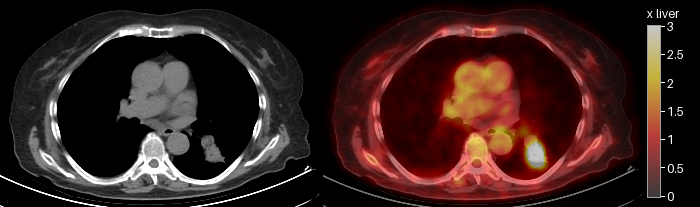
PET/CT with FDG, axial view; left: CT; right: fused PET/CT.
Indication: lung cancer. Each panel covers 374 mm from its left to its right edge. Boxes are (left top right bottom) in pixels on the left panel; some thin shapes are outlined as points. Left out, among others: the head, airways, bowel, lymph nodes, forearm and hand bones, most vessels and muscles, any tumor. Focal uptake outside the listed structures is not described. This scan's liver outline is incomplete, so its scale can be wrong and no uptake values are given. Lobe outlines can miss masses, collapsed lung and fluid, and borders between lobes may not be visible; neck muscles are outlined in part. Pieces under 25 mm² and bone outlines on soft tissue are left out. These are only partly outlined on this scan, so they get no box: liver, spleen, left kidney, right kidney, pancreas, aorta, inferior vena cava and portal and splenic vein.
The slice passes through the chest.
[{"structure": "lower lobe of the left lung", "location": "(173 125 241 178)"}, {"structure": "lower lobe of the right lung", "location": "(58 115 149 176)"}, {"structure": "upper lobe of the left lung", "location": "(166 35 258 150)"}, {"structure": "upper lobe of the right lung", "location": "(58 36 165 118)"}, {"structure": "pulmonary artery", "location": "(163 62 187 94) and (124 95 164 117)"}, {"structure": "left paraspinal muscles", "location": "(158 175 180 188)"}, {"structure": "right paraspinal muscles", "location": "(128 174 150 187)"}, {"structure": "left scapula", "location": "(245 136 277 165)"}, {"structure": "right scapula", "location": "(41 152 74 177)"}, {"structure": "sternum", "location": "(147 28 172 37)"}, {"structure": "vertebrae (parts of two levels)", "location": "(131 136 175 179) and (150 174 156 182)"}, {"structure": "right ribs", "location": "(93 38 108 51) and (58 74 68 90) and (50 102 55 116) and (52 123 60 141) and outline 67,155 87,174 104,181 116,179 125,174 135,165 139,157 141,163 126,179 101,184 92,182 80,174 67,159"}, {"structure": "left ribs", "location": "(207 32 229 50) and (249 70 259 84) and (259 96 265 109) and (252 121 260 139) and outline 239,157 238,163 224,177 216,182 203,184 184,181 166,163 167,158 182,175 188,178 208,180 221,174"}]